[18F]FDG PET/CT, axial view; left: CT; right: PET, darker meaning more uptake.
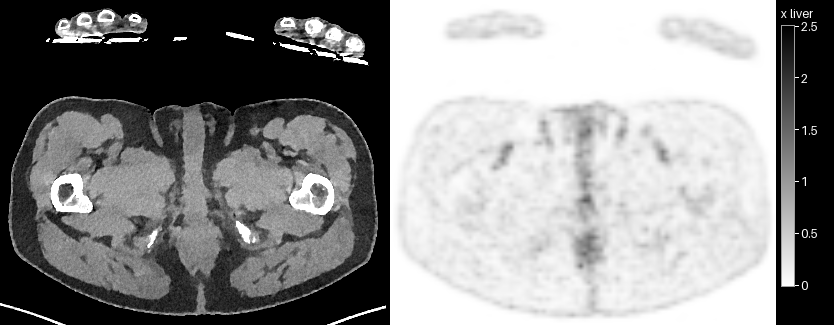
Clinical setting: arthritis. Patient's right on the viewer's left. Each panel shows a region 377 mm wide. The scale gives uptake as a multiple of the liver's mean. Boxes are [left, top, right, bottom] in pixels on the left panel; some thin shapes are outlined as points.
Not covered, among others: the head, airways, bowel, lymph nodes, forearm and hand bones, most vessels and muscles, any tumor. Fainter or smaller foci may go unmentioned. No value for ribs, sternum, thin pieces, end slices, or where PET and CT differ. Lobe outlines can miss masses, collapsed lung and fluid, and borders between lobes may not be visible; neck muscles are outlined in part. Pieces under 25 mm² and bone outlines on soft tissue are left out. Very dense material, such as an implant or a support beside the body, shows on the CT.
Pelvic level.
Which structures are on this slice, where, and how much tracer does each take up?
[{"structure": "left gluteus maximus", "location": "[233, 222, 351, 294]", "uptake": "about 0.2 x liver"}, {"structure": "right gluteus maximus", "location": "[39, 224, 168, 295]", "uptake": "about 0.2 x liver"}, {"structure": "left ischium", "location": "[236, 223, 250, 242]"}, {"structure": "left femur", "location": "[291, 172, 334, 214]", "uptake": "about 0.3 x liver"}, {"structure": "right femur", "location": "[50, 172, 90, 213]", "uptake": "about 0.2 x liver"}]